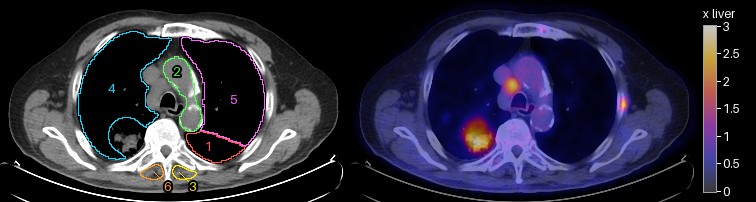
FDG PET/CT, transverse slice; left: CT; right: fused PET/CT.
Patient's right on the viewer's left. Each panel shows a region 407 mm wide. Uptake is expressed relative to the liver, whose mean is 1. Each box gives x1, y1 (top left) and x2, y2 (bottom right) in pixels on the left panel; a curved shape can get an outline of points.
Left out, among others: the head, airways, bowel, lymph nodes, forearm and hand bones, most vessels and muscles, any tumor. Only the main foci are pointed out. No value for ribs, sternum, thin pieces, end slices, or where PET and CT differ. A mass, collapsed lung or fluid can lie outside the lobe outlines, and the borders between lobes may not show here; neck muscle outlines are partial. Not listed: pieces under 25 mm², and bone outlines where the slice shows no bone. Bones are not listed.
Chest.
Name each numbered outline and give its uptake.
1: left lower lobe, mean uptake 0.2 times the liver's
2: aorta, mean uptake 0.8 times the liver's
3: left deep back muscles, mean uptake 0.4 times the liver's
4: right upper lobe, mean uptake 0.3 times the liver's
5: left upper lobe, mean uptake 0.2 times the liver's
6: right deep back muscles, mean uptake 0.4 times the liver's
Focal uptake in the chest, right of the midline, next to the right upper lobe and a right rib, at x1=112 y1=119 x2=143 y2=152: peak uptake 2.9 times the liver's mean. There is a focus of increased uptake in the chest, near the midline, next to the aorta (peak uptake 2.6 times the liver's mean), at x1=153 y1=77 x2=168 y2=94. There is a focus of increased uptake in the chest, left of the midline, next to a left rib (peak uptake 2.4 times the liver's mean), at x1=271 y1=98 x2=276 y2=109.